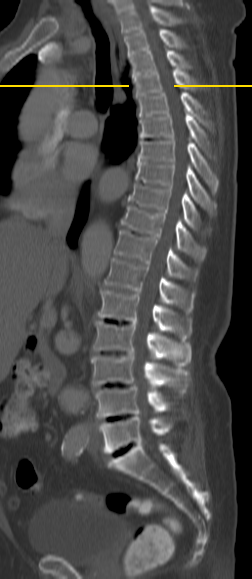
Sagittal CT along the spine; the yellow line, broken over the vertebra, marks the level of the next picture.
The line crosses the T4 vertebral body.
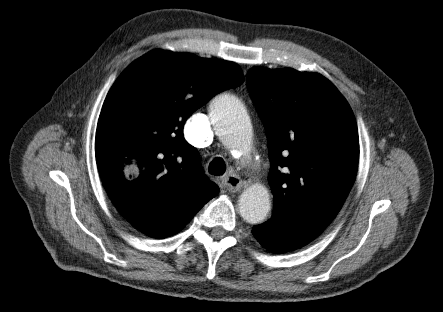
Axial CT, soft-tissue window.
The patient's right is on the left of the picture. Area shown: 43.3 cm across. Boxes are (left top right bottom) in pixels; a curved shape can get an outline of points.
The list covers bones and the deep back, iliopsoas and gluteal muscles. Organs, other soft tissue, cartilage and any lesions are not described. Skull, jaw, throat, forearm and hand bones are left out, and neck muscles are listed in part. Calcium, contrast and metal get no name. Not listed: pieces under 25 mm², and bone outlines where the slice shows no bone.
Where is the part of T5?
At (177 243 190 251) and (197 231 210 238).
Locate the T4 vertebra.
At (200 195 234 230) and outline 197,236 217,243 234,239 234,244 219,254 211,278 206,276 209,268 208,251.
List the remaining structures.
Left ribs: (300 63 316 70) and (359 119 368 191) and outline 332,232 335,235 316,255 298,264 266,264 249,249 268,257 290,256 307,251 327,239
Sternum: (219 42 261 63)
Right scapula: outline 54,170 62,172 68,179 78,220 100,240 107,253 123,263 105,260 99,243 75,220 71,212 69,193 50,176 50,172
Right ribs: outline 112,75 113,81 97,115 93,143 97,179 109,216 92,187 86,143 98,95 and outline 196,221 199,221 197,229 168,251 145,250 128,239 169,239 186,231
Left scapula: outline 380,200 388,200 389,205 372,218 369,231 359,248 337,262 326,279 309,281 309,277 325,273 337,260 359,244 368,228 372,207
Right deep back muscles: (174 248 207 273)
Left deep back muscles: (219 251 253 278)